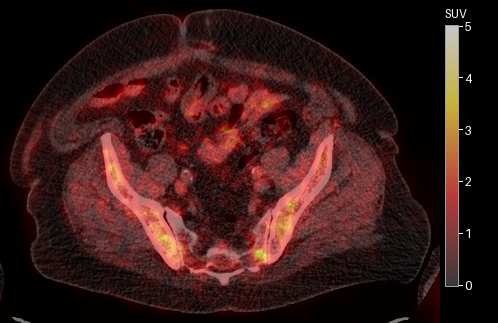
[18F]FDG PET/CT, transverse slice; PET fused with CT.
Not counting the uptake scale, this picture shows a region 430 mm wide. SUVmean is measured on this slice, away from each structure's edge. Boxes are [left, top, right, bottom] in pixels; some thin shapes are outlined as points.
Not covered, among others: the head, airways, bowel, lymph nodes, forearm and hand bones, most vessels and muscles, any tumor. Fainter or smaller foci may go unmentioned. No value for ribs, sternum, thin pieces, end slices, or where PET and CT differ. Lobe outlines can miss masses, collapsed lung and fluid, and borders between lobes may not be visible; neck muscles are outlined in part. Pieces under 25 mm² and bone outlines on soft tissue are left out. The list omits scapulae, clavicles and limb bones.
The slice passes through the pelvis.
[{"structure": "left iliac artery", "location": "[252, 165, 262, 175]"}, {"structure": "right iliac artery", "location": "[181, 169, 191, 180]"}, {"structure": "left iliac vein", "location": "[255, 178, 269, 192]"}, {"structure": "right iliac vein", "location": "[175, 179, 186, 192]"}, {"structure": "left gluteus maximus", "location": "outline 361,218 368,219 374,233 365,245 313,258 291,274 275,274 279,262 299,249 307,239", "uptake": "SUVmean 0.6"}, {"structure": "right gluteus maximus", "location": "[84, 230, 177, 281]", "uptake": "SUVmean 0.6"}, {"structure": "left gluteus medius", "location": "outline 355,144 365,147 379,165 380,186 371,208 363,215 332,221 300,234 300,227 310,213 352,178", "uptake": "SUVmean 0.8"}, {"structure": "right gluteus medius", "location": "[66, 164, 146, 243]", "uptake": "SUVmean 0.8"}, {"structure": "left gluteus minimus", "location": "outline 340,139 354,142 348,175 326,197 313,201 332,175 335,144", "uptake": "SUVmean 0.7"}, {"structure": "right gluteus minimus", "location": "outline 93,150 97,150 100,156 106,184 123,202 128,214 107,203 93,188 87,172 87,158", "uptake": "SUVmean 0.9"}, {"structure": "left iliopsoas", "location": "[261, 124, 328, 191]", "uptake": "SUVmean 1.0"}, {"structure": "right iliopsoas", "location": "[116, 144, 175, 197]", "uptake": "SUVmean 1.0"}, {"structure": "left hip bone", "location": "outline 330,135 333,147 329,179 299,215 278,259 268,263 273,211 280,198 308,174 320,144", "uptake": "SUVmean 2.0"}, {"structure": "right hip bone", "location": "outline 107,132 124,179 134,191 160,204 163,209 164,220 175,241 176,268 171,268 157,253 139,218 111,193 101,140", "uptake": "SUVmean 2.1"}, {"structure": "sacrum", "location": "outline 168,212 178,215 183,225 195,234 195,242 190,248 199,260 214,247 232,250 237,255 252,249 256,243 254,227 269,212 267,262 260,263 258,271 243,269 224,285 218,277 207,272 191,272 182,265 173,229 167,220", "uptake": "SUVmean 1.5"}]